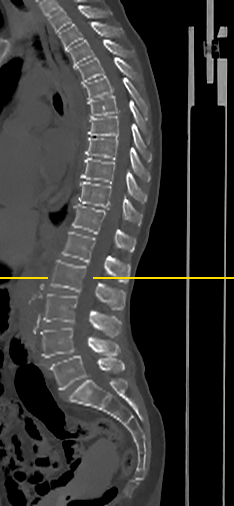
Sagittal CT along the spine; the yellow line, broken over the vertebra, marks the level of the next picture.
The line runs through the body of L2.
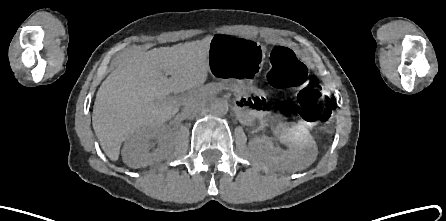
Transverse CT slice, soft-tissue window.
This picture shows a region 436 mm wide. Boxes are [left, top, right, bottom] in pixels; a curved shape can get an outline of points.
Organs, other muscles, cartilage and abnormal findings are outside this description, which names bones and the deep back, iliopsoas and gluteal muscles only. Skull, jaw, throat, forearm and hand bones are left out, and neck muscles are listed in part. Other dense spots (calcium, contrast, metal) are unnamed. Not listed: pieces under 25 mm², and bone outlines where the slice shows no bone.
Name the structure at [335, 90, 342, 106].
Left 10th rib.
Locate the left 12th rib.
At [291, 174, 304, 177].
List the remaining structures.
Right humerus: [20, 25, 48, 81]
Part of L1: [209, 180, 217, 194] and [219, 163, 226, 170] and [198, 165, 205, 170]
L2 vertebra: [170, 115, 251, 174]
Left psoas: [235, 129, 247, 152]
Left 11th rib: [331, 135, 337, 152]
Left humerus: [398, 34, 424, 90]
Right deep back muscles: [141, 169, 205, 200]
Right 10th rib: [84, 93, 90, 112]
Left deep back muscles: [220, 167, 282, 200]
Right 12th rib: [126, 172, 137, 176]
Right 11th rib: [95, 143, 105, 160]
Right psoas: [177, 127, 187, 154]